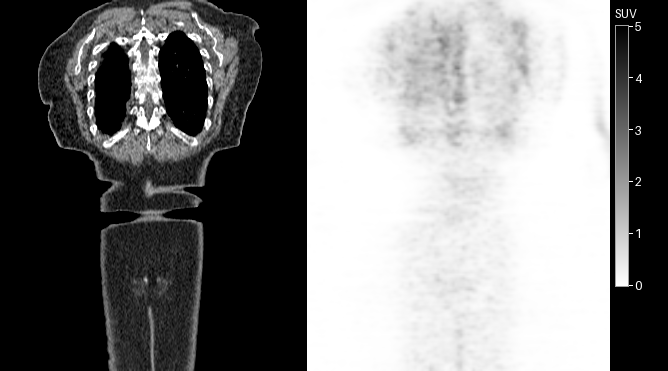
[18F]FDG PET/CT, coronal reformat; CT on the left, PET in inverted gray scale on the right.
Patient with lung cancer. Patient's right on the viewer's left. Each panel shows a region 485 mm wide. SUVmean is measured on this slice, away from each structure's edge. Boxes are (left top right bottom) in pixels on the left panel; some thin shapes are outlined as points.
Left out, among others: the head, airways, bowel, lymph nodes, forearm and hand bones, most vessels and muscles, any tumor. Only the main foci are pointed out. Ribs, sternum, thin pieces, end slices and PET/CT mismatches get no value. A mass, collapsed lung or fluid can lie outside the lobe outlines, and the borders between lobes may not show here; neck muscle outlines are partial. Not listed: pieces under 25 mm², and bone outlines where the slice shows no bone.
The plane lies in the back part of the trunk.
Left lower lobe (159 32 206 134): SUVmean 0.6. The right lower lobe is at (94 43 130 132), SUVmean 1.1. Left deep back muscles (152 131 186 156) and (146 13 161 33): SUVmean 0.6. Right deep back muscles (115 131 144 156) and (123 15 140 35): SUVmean 0.7. Left scapula: outline 192,13 197,15 204,26 212,28 215,34 215,50 222,54 220,65 218,54 213,50 214,43 212,39 204,29 199,27. Right scapula at outline 93,30 93,35 89,39 87,44 86,42 85,43 84,48 83,46 81,49 81,53 79,54 79,70 78,72 76,72 75,69 78,61 80,45 82,41 83,43 84,42 85,37 86,39 90,32 91,34. Vertebrae (parts of 9 levels) (141 19 143 23) and (134 28 150 36) and (145 36 158 44) and (127 37 140 48) and (136 51 139 65) and (149 51 154 65) and (137 66 156 80) and (137 79 158 93) and (152 94 158 104) and (138 96 143 102) and (137 107 160 128) and (134 129 137 134) and (159 129 162 134) and (146 137 149 149): SUVmean 1.4. Right ribs at (114 37 126 44) and (93 43 106 53) and (127 49 134 57) and (89 62 95 70) and (133 64 136 70) and (88 75 93 85) and (135 79 137 83) and (88 90 92 100) and (135 92 137 98) and (88 107 92 117) and (130 107 136 113) and (91 124 95 134) and outline 119,131 125,132 121,136 119,136 117,140 112,141 109,145 104,145 104,142 107,139 113,137. Left ribs at (178 22 181 25) and (159 34 167 40) and (187 34 200 42) and (153 47 158 53) and (199 49 208 57) and (155 62 157 66) and (203 64 210 72) and (157 75 159 81) and (206 79 211 89) and (158 90 161 96) and (208 97 212 108) and (159 107 164 113) and (204 118 209 128) and outline 171,127 183,131 185,135 194,137 196,141 195,143 188,143 181,136 175,134.